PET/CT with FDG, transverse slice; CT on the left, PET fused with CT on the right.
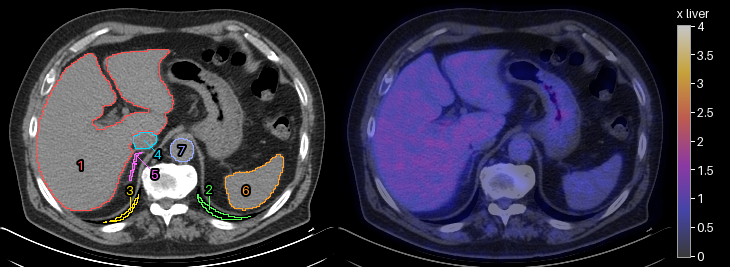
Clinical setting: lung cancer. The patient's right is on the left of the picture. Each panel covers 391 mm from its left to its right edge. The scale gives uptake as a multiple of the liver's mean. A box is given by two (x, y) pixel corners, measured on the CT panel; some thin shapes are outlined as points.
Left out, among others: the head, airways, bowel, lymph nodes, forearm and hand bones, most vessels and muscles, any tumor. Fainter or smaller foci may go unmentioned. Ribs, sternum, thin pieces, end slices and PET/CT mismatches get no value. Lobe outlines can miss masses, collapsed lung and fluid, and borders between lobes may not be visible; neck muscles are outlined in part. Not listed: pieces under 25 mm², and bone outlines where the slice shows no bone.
Level of the lung bases and upper abdomen.
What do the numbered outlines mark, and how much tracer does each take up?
1: liver, here 1.0 times the whole liver's mean
2: left lower lobe
3: right lower lobe
4: inferior vena cava, mean uptake 0.9 times the liver's
5: right adrenal gland
6: spleen, mean uptake 0.6 times the liver's
7: aorta, mean uptake 0.8 times the liver's
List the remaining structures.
Stomach: (167, 59)-(242, 158); mean uptake 0.7 times the liver's
Portal and splenic vein: (97, 117)-(113, 128)
Left deep back muscles: (171, 216)-(222, 240); mean uptake 0.4 times the liver's
Right deep back muscles: (111, 215)-(162, 241); mean uptake 0.4 times the liver's
Vertebrae (parts of two levels): (150, 165)-(189, 181) and outline (181, 178) (190, 189) (182, 197) (174, 198) (164, 195) (156, 198) (147, 192) (148, 190) (159, 194) (175, 192) (180, 187) (179, 182) and (151, 207)-(186, 223)
Right ribs: (41, 75)-(53, 92) and (29, 116)-(36, 135) and (37, 178)-(59, 209) and (102, 223)-(123, 231)
Left ribs: (295, 80)-(306, 103) and (300, 134)-(307, 157) and (264, 190)-(290, 217) and (211, 221)-(233, 229)